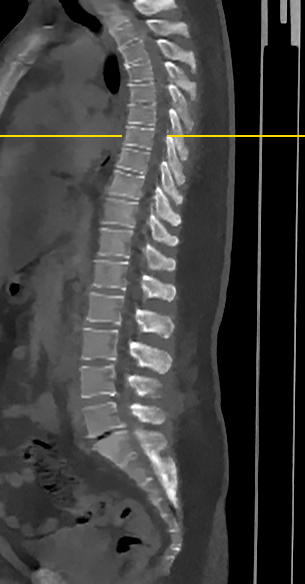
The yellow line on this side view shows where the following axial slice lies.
The line crosses the T8 vertebral body.
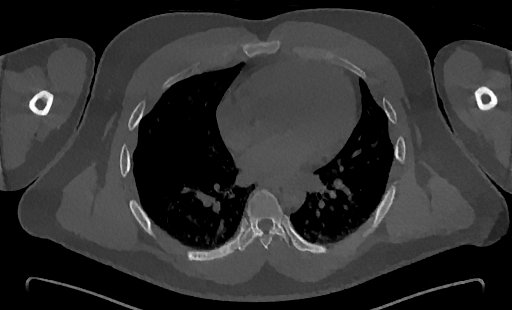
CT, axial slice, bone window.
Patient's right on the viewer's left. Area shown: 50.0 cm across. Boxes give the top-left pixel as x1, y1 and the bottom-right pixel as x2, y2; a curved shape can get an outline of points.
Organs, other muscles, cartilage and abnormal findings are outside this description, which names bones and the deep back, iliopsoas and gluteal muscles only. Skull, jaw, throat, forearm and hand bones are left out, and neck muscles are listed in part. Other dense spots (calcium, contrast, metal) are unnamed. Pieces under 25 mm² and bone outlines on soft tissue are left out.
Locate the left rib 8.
Outline 284,216 299,237 311,244 325,247 327,249 325,252 303,251 297,248 282,225.
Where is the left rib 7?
Outline 392,185 394,185 394,194 387,212 379,223 365,235 374,223 378,206.
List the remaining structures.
Left rib 4: x1=342 y1=59 x2=365 y2=77
Right rib 5: x1=127 y1=99 x2=145 y2=129
Right rib 7: outline 131,199 145,213 150,221 150,231 154,235 149,234 135,217 129,206
Sternum: x1=242 y1=40 x2=279 y2=56
Left humerus: x1=474 y1=86 x2=498 y2=110
Left paraspinal muscles: x1=271 y1=241 x2=316 y2=272
Right rib 8: outline 245,218 248,225 238,239 234,251 210,260 191,260 188,257 188,252 208,252 230,242 241,230
Right rib 6: x1=120 y1=144 x2=130 y2=175
Left rib 6: x1=395 y1=136 x2=405 y2=161
Left rib 5: x1=383 y1=98 x2=396 y2=123
Right rib 4: x1=163 y1=73 x2=182 y2=86
Right humerus: x1=27 y1=89 x2=52 y2=116
Right paraspinal muscles: x1=215 y1=242 x2=262 y2=277
T8: x1=238 y1=190 x2=291 y2=251
Part of T7: x1=261 y1=238 x2=271 y2=248